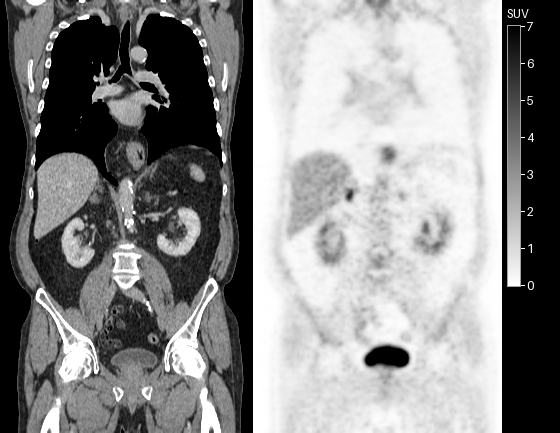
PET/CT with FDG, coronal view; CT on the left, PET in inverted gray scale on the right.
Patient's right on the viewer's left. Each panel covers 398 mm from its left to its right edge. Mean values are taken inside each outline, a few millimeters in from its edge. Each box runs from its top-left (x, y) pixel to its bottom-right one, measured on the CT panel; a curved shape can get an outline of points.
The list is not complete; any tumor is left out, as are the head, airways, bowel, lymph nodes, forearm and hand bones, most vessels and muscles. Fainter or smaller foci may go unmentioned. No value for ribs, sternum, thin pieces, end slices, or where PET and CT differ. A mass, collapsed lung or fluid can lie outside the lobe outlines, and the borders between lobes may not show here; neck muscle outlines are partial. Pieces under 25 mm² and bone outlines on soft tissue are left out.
The plane lies in the middle of the trunk.
| Structure | Location | Uptake |
|---|---|---|
| left adrenal gland | (144, 191) to (156, 201) | - |
| right adrenal gland | (93, 178) to (102, 194) | - |
| urinary bladder | (110, 347) to (156, 366) | peak above SUV 7, the top of the scale |
| left kidney | (157, 208) to (199, 256) | SUVmean 2.5 |
| right kidney | (61, 217) to (93, 267) | SUVmean 2.7 |
| liver | (33, 152) to (97, 237) | SUVmean 2.3 |
| left lower lobe | (142, 77) to (221, 162) and (154, 97) to (161, 102) and (163, 99) to (166, 102) | SUVmean 0.3 |
| right lower lobe | (35, 105) to (116, 185) | SUVmean 0.3 |
| right middle lobe | (43, 92) to (98, 110) | SUVmean 0.3 |
| left upper lobe | (139, 15) to (206, 85) | SUVmean 0.3 |
| right upper lobe | (45, 17) to (117, 98) | SUVmean 0.3 |
| spleen | (190, 163) to (204, 181) | - |
| left atrium | (111, 96) to (140, 125) | SUVmean 1.2 |
| aorta | (118, 178) to (133, 230) and (131, 47) to (145, 59) | SUVmean 1.6 |
| left iliac artery | (146, 302) to (150, 308) | - |
| left iliac vein | (123, 287) to (143, 301) and (156, 315) to (164, 331) | SUVmean 1.1 |
| right iliac vein | (104, 283) to (116, 305) and (96, 313) to (102, 331) | SUVmean 1.0 |
| portal and splenic vein | (168, 189) to (176, 194) | - |
| pulmonary artery | (95, 79) to (121, 96) and (136, 73) to (163, 87) | SUVmean 1.5 |
| left gluteus medius | (209, 292) to (227, 353) | SUVmean 1.2 |
| right gluteus medius | (28, 311) to (46, 361) | SUVmean 1.2 |
| left gluteus minimus | (200, 307) to (213, 357) | SUVmean 0.9 |
| right gluteus minimus | (45, 311) to (58, 359) | SUVmean 1.0 |
| left iliopsoas | (142, 253) to (202, 335) and (193, 382) to (199, 393) | SUVmean 1.0 |
| right iliopsoas | outline (104, 257) (108, 259) (108, 280) (105, 295) (103, 296) (103, 305) (92, 324) (91, 333) (89, 336) (84, 336) (78, 333) (61, 316) (56, 307) (52, 305) (52, 302) (56, 302) (65, 309) (78, 309) (85, 281) (90, 272) (101, 263) and (61, 386) to (70, 398) | SUVmean 0.9 |
| left ilium and acetabulum | outline (210, 277) (215, 281) (216, 290) (201, 311) (199, 325) (194, 337) (197, 346) (194, 350) (181, 348) (173, 357) (168, 358) (168, 370) (165, 370) (164, 358) (167, 343) (197, 308) (207, 279) | SUVmean 1.4 |
| left pubic bone | (141, 386) to (152, 398) | SUVmean 1.2 |
| right ilium and acetabulum | outline (40, 287) (61, 318) (75, 332) (91, 341) (98, 366) (97, 372) (94, 372) (92, 362) (88, 363) (83, 355) (67, 355) (65, 353) (63, 350) (64, 343) (56, 322) (51, 313) (36, 299) (36, 292) | SUVmean 1.3 |
| right inferior pubic (ischiopubic) ramus | (113, 386) to (122, 400) | - |
| left clavicle | (161, 0) to (165, 1) | - |
| right clavicle | (79, 0) to (84, 3) | - |
| left femur | (172, 347) to (204, 380) and (200, 388) to (219, 432) | SUVmean 0.6 |
| right femur | (59, 351) to (90, 381) and (40, 397) to (59, 432) | SUVmean 0.6 |
| left humerus | (208, 0) to (215, 1) | - |
| right humerus | (26, 0) to (45, 5) | - |
| left scapula | (222, 66) to (227, 89) | - |
| right scapula | (27, 60) to (33, 91) | - |
| vertebrae (parts of three levels) | (120, 244) to (131, 246) and (113, 253) to (139, 273) and (114, 276) to (138, 286) | SUVmean 2.3 |
| right ribs | (77, 15) to (87, 20) and (59, 22) to (68, 27) and (50, 32) to (56, 38) and (46, 43) to (51, 50) and (45, 58) to (50, 66) and (43, 79) to (48, 89) and (38, 101) to (44, 111) and (35, 124) to (39, 136) and (31, 154) to (34, 164) and (29, 189) to (32, 198) | - |
| left ribs | (160, 13) to (173, 16) and (181, 19) to (191, 25) and (193, 30) to (199, 35) and (200, 39) to (205, 46) and (203, 56) to (209, 65) and (207, 77) to (213, 85) and (214, 99) to (218, 110) and (216, 124) to (221, 136) and (222, 152) to (225, 162) and (223, 184) to (225, 194) | - |
On PET there is increased uptake at (171, 225) to (174, 231) and (181, 244) to (185, 246), in or next to the left kidney (highest among them: peak SUV 4.3 in this picture).
Focal uptake in the lower neck, near the midline, at (113, 0) to (134, 6): peak SUV 4.0 in this picture.
There is also increased uptake at (93, 189) to (98, 200) (peak SUV 6.2 in this picture).